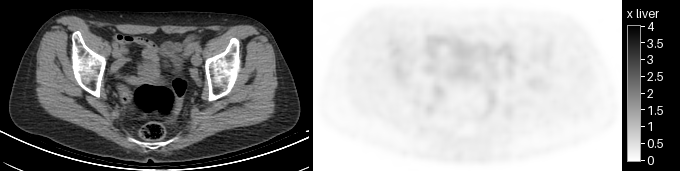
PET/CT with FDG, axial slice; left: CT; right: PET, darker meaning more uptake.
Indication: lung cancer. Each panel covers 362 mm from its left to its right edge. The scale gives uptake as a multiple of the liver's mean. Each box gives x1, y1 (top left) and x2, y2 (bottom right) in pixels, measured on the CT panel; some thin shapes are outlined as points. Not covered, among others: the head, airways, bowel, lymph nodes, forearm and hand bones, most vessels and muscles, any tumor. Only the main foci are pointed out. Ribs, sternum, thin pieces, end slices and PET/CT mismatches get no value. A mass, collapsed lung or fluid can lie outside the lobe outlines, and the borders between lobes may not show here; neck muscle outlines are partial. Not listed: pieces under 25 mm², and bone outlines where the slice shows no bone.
Pelvis.
| Structure | Location | Uptake |
|---|---|---|
| left external iliac artery | x1=196 y1=46 x2=201 y2=52 | - |
| right external iliac artery | x1=112 y1=42 x2=117 y2=47 | - |
| left external iliac vein | x1=191 y1=53 x2=201 y2=65 | - |
| right external iliac vein | x1=112 y1=48 x2=120 y2=58 | - |
| left gluteus maximus | outline 270,91 273,106 263,119 226,128 192,144 179,143 199,125 225,111 246,105 | mean uptake 0.2 times the liver's |
| right gluteus maximus | outline 39,77 59,94 105,120 130,144 121,145 48,111 37,95 | mean uptake 0.2 times the liver's |
| left gluteus medius | x1=235 y1=46 x2=273 y2=101 | mean uptake 0.2 times the liver's |
| right gluteus medius | x1=38 y1=34 x2=67 y2=90 | mean uptake 0.3 times the liver's |
| left gluteus minimus | outline 250,42 256,47 253,68 241,89 230,95 243,66 247,44 | mean uptake 0.2 times the liver's |
| right gluteus minimus | x1=55 y1=32 x2=75 y2=82 | mean uptake 0.3 times the liver's |
| left iliopsoas | x1=203 y1=27 x2=248 y2=56 | mean uptake 0.3 times the liver's |
| right iliopsoas | outline 73,20 83,23 93,34 106,42 108,52 105,55 96,53 81,34 69,25 | mean uptake 0.4 times the liver's |
| left ilium and acetabulum | x1=206 y1=39 x2=239 y2=100 | mean uptake 0.4 times the liver's |
| right ilium and acetabulum | x1=72 y1=32 x2=104 y2=96 | mean uptake 0.5 times the liver's |
| coccyx or lowest sacrum | x1=129 y1=138 x2=176 y2=148 | - |